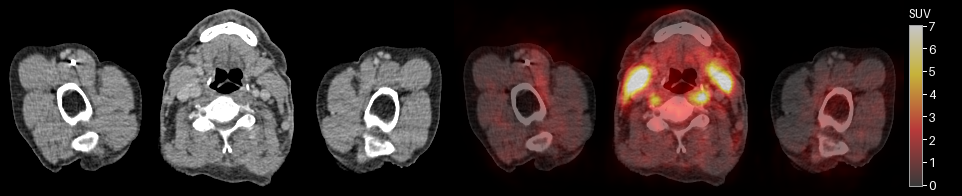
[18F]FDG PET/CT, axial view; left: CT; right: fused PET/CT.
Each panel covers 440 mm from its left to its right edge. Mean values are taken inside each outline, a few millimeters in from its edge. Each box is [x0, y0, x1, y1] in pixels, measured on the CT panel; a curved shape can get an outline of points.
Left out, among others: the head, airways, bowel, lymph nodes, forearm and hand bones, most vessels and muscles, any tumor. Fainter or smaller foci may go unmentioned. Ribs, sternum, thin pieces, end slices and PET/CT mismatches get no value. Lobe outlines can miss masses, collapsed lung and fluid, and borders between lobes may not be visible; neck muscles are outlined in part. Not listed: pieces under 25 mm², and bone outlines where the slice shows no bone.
Level of the middle cervical spine.
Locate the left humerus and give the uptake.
At [363, 87, 398, 135]; SUVmean 1.1.
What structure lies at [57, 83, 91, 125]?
Right humerus, SUVmean 0.4.
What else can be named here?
Left scapula: [365, 134, 394, 156]; SUVmean 0.8
Cervical vertebrae (parts of two levels): [196, 98, 239, 120] and [243, 105, 250, 111] and [190, 113, 198, 117] and [220, 115, 255, 152] and [193, 118, 210, 131] and [200, 118, 212, 126]; SUVmean 2.4
Right deep back muscles (part): [193, 139, 215, 156]; SUVmean 1.0
Right scapula: [72, 131, 97, 151]; SUVmean 0.8
Left deep back muscles (part): [233, 134, 255, 158]; SUVmean 1.2
Focal uptake at the level of the middle of the neck, left of the midline, next to the spine, at [233, 58, 280, 106]: peak above SUV 7, the top of the scale. Focal uptake at the level of the middle of the neck, far right of the midline, at [168, 62, 199, 104]: peak above SUV 7, the top of the scale. There is a focus of increased uptake at the level of the middle of the neck, right of the midline, next to the spine (peak SUV 5.2 in this picture), at [194, 92, 208, 106]. At the edge of a vertebra, degenerative change or muscle can take up FDG; infection, inflammation or a tumor can look the same.